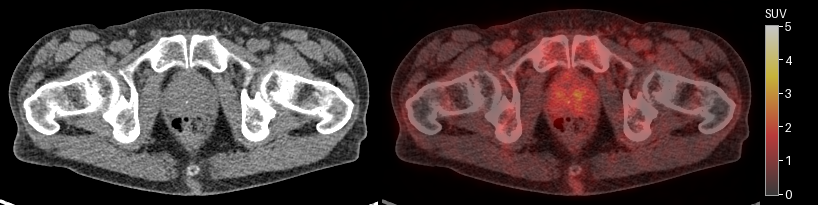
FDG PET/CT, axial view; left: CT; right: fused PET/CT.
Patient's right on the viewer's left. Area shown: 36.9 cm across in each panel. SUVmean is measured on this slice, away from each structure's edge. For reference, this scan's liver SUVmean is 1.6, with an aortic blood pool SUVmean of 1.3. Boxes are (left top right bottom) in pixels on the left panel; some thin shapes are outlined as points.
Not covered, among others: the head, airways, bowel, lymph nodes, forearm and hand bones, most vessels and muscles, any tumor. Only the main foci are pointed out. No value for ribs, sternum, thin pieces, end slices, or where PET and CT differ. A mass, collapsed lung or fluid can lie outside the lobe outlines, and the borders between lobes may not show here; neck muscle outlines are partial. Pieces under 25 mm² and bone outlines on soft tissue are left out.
Pelvic level.
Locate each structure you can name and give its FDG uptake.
Anatomy and uptake:
- Left femoral artery: (261 39 269 48)
- Right femoral artery: (110 42 118 50)
- Left femoral vein: (247 39 260 50)
- Right femoral vein: (119 40 131 52)
- Left gluteus maximus: (212 136 331 176); SUVmean 0.6
- Right gluteus maximus: (39 136 172 179); SUVmean 0.5
- Left iliopsoas: (273 43 309 72); SUVmean 0.7
- Right iliopsoas: (75 46 108 65); SUVmean 0.6
- Left ischium: (241 89 275 141); SUVmean 0.8
- Left pubic bone: (190 36 228 72); SUVmean 1.4
- Left superior pubic ramus: (241 62 249 68)
- Right acetabulum, ischium and pubic bone: outline 173,36 185,39 186,61 163,72 156,72 148,58 138,62 131,74 137,93 138,135 129,142 118,141 104,114 110,106 128,99 132,93 122,69 145,56 162,37; SUVmean 1.1
- Coccyx or lowest sacrum: (189 166 198 173)
- Left femur: (260 70 353 134); SUVmean 0.4
- Right femur: (23 70 119 134); SUVmean 0.5